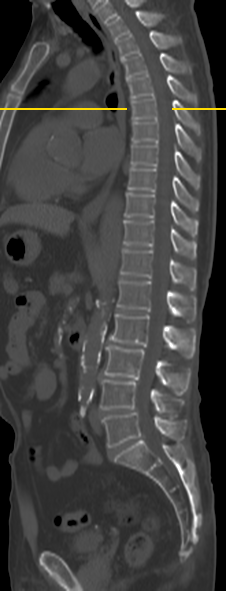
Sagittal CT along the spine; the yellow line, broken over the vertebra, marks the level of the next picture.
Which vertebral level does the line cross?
The slice is at T6.
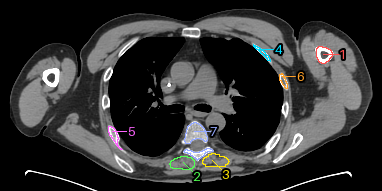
Transverse CT slice, soft-tissue window.
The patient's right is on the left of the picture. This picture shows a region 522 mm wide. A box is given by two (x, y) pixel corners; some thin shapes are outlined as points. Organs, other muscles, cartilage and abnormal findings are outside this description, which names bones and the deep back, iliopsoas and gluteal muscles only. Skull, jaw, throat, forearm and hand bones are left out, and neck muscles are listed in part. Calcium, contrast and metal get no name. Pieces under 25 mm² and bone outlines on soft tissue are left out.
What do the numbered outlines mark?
1: left humerus
2: right deep back muscles
3: left deep back muscles
4: left 3rd rib
5: right 6th rib
6: left 4th rib
7: T6 vertebra
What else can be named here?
Left 5th rib: (282, 102)-(287, 116)
Left 6th rib: (263, 134)-(280, 153)
Right 3rd rib: (119, 38)-(137, 55)
Right 4th rib: (104, 67)-(112, 80)
Right 5th rib: (102, 94)-(108, 109)
Sternum: (182, 28)-(199, 37)
Right humerus: (43, 68)-(59, 86)
Left scapula: outline (298, 133) (302, 136) (300, 142) (275, 162) (274, 160) (291, 145) (294, 136)
Right scapula: (116, 156)-(132, 171)